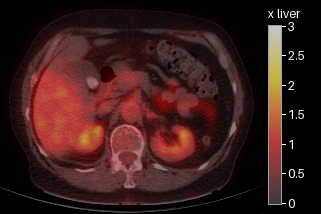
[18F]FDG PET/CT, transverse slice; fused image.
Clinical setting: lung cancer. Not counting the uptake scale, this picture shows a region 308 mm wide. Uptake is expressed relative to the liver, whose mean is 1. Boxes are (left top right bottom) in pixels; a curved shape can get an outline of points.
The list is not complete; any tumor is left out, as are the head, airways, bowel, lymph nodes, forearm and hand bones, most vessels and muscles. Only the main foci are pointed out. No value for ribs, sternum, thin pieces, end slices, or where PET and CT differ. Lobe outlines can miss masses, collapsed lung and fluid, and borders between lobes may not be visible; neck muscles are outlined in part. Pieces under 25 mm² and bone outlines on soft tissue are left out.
Abdomen.
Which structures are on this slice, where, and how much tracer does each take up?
Anatomy and uptake:
Left adrenal: (147 109 161 118)
Gallbladder: (64 59 95 81); about 0.4 x liver
Left kidney: (149 126 193 161); about 1.2 x liver
Right kidney: (75 127 102 150)
Liver: (33 36 95 156) and (94 39 111 45); here 1.0 times the whole liver's mean
Pancreas: (111 70 150 89); about 0.7 x liver
Stomach with its contents: (112 62 128 75)
Aorta: (121 102 139 121); about 0.9 x liver
IVC: (97 100 115 115)
Portal or splenic vein: (125 82 137 89) and (140 85 147 92)
Left paraspinal muscles: (136 168 187 190); about 0.3 x liver
Right paraspinal muscles: (66 170 122 190); about 0.3 x liver
Right psoas muscle: (105 149 108 155)
Vertebrae (parts of two levels): (110 125 143 172) and (116 164 138 187); about 0.7 x liver
Right ribs: (31 79 34 85) and (25 108 28 119) and (37 145 45 155) and (77 169 93 171)
Left ribs: (233 83 235 91) and (230 122 235 135) and (199 163 207 169) and (154 164 166 170)